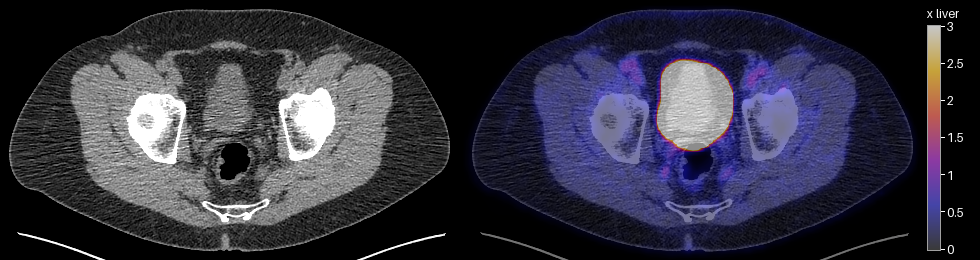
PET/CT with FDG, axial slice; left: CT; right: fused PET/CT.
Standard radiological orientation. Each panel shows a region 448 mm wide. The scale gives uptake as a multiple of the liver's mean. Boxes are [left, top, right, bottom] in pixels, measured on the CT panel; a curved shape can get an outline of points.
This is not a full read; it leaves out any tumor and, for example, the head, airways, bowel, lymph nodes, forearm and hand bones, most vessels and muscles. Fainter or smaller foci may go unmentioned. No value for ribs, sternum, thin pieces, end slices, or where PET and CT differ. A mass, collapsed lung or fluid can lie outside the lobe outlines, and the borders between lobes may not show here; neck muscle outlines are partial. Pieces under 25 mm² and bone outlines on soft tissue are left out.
Pelvic level.
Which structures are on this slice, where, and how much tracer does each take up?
Outlined structures:
Urinary bladder: [204, 64, 251, 130]; peak over 3 x liver, where the scale ends
Left external iliac or femoral artery: [294, 61, 304, 74]
Right external iliac or femoral artery: [156, 60, 167, 71]
Left external iliac or femoral vein: [277, 69, 295, 90]
Right external iliac or femoral vein: [168, 68, 183, 85]
Left gluteus maximus: outline 377,145 380,148 375,168 360,184 279,221 267,221 262,216 265,209 300,183 329,174; mean uptake 0.3 times the liver's
Right gluteus maximus: outline 87,148 110,165 178,189 206,214 206,221 188,224 103,187 88,168; mean uptake 0.3 times the liver's
Left gluteus medius: [324, 77, 387, 168]; mean uptake 0.3 times the liver's
Right gluteus medius: [71, 78, 127, 167]; mean uptake 0.4 times the liver's
Left gluteus minimus: [324, 81, 349, 153]; mean uptake 0.5 times the liver's
Right gluteus minimus: outline 114,97 124,115 127,131 141,149 142,156 125,147 111,122 110,103; mean uptake 0.4 times the liver's
Left iliopsoas: [293, 55, 341, 90]; mean uptake 0.4 times the liver's
Right iliopsoas: [125, 58, 170, 93]; mean uptake 0.4 times the liver's
Left ilium and acetabulum: [279, 88, 335, 160]; mean uptake 0.3 times the liver's
Right ilium and acetabulum: [128, 94, 186, 164]; mean uptake 0.3 times the liver's
Sacrum: [202, 198, 269, 222]; mean uptake 0.3 times the liver's
On PET there is increased uptake at [194, 60, 269, 150], in or next to the urinary bladder (peak over 3 x liver, where the scale ends). The bladder's uptake reaches beyond its CT outline.